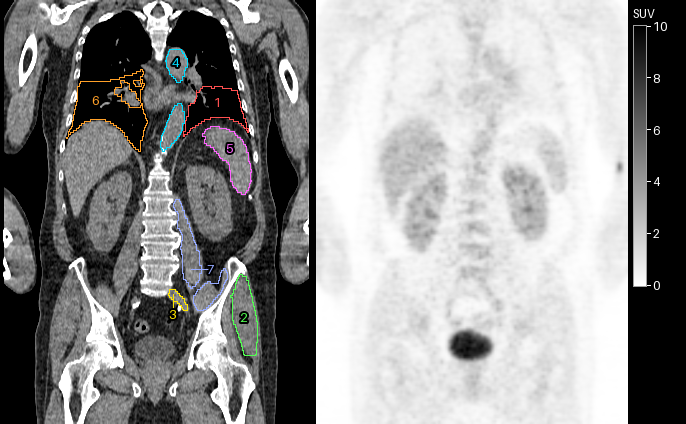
[18F]FDG PET/CT, coronal slice; left: CT; right: PET, darker meaning more uptake.
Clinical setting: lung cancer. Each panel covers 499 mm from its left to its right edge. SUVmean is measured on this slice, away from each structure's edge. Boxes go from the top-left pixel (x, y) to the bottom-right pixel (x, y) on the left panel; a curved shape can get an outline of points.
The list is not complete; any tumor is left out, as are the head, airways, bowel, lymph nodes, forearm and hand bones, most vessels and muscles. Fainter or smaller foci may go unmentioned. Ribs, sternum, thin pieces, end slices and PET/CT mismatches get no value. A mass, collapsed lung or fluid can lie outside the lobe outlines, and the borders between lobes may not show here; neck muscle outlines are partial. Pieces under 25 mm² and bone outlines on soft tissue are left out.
The plane lies in the back part of the trunk.
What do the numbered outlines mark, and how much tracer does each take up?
1: left lower lobe, SUVmean 0.7
2: left gluteus medius, SUVmean 1.0
3: left iliac vein, SUVmean 1.9
4: aorta, SUVmean 2.0
5: spleen, SUVmean 1.7
6: right lower lobe, SUVmean 0.7
7: left iliopsoas, SUVmean 0.9
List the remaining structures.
Right adrenal gland: (124, 161) to (130, 164)
Urinary bladder: (135, 336) to (173, 359); peak SUV 9.9 in this picture
Left kidney: (185, 165) to (231, 239); SUVmean 2.8
Right kidney: (86, 171) to (131, 250); SUVmean 2.8
Liver: (63, 122) to (131, 215); SUVmean 2.5
Left upper lobe: (167, 11) to (237, 89); SUVmean 0.6
Right upper lobe: (79, 11) to (150, 82); SUVmean 0.6
Pulmonary artery: (190, 71) to (199, 83)
Left deep back muscles: (166, 0) to (177, 3)
Right deep back muscles: (139, 0) to (149, 3)
Right gluteus medius: (49, 270) to (79, 367); SUVmean 1.0
Left gluteus minimus: outline (228, 296) (229, 324) (238, 347) (239, 357) (235, 357) (232, 354) (220, 320) (221, 308); SUVmean 1.0
Right gluteus minimus: outline (82, 293) (86, 296) (90, 306) (92, 320) (81, 346) (75, 354) (68, 357) (82, 320) (82, 306) (80, 305) (80, 295); SUVmean 0.9
Right iliopsoas: outline (140, 206) (138, 214) (140, 221) (139, 254) (135, 263) (135, 271) (120, 296) (116, 309) (112, 312) (94, 297) (92, 289) (95, 289) (97, 285) (105, 285) (110, 289) (115, 288) (115, 263) (129, 230) (129, 225); SUVmean 0.8
Left ilium and acetabulum: outline (230, 257) (235, 257) (242, 263) (246, 271) (239, 273) (232, 281) (220, 308) (218, 324) (225, 342) (224, 344) (210, 342) (202, 346) (198, 352) (194, 353) (194, 357) (198, 358) (201, 367) (196, 367) (195, 365) (188, 369) (188, 358) (196, 335) (197, 323) (202, 311) (206, 310) (224, 290) (229, 277) (228, 259); SUVmean 1.3
Left inferior pubic (ischiopubic) ramus: (169, 383) to (177, 395)
Right ilium and acetabulum: outline (79, 257) (83, 259) (83, 275) (91, 294) (111, 315) (121, 361) (123, 362) (121, 369) (120, 367) (110, 367) (113, 355) (106, 346) (86, 339) (93, 324) (93, 313) (74, 266) (69, 267); SUVmean 1.4
Right inferior pubic (ischiopubic) ramus: (132, 383) to (140, 397)
Sacrum: (141, 287) to (167, 295); SUVmean 1.3
Left femur: (197, 340) to (254, 423); SUVmean 1.0
Right femur: (58, 340) to (112, 423); SUVmean 1.0
Left humerus: (279, 58) to (297, 104); SUVmean 0.6
Right humerus: (18, 34) to (36, 85) and (38, 2) to (49, 18); SUVmean 0.6
Left scapula: (227, 0) to (258, 23); SUVmean 1.0
Right scapula: outline (85, 0) (94, 1) (88, 1) (74, 8) (64, 23) (54, 25) (50, 22) (51, 4) (55, 4) (62, 9) (66, 4) (84, 2); SUVmean 1.1
Vertebrae (parts of 11 levels): (143, 2) to (156, 10) and (159, 2) to (170, 10) and (144, 11) to (170, 31) and (150, 32) to (166, 44) and (152, 45) to (165, 57) and (156, 58) to (160, 61) and (150, 159) to (168, 173) and (144, 176) to (170, 192) and (143, 197) to (174, 215) and (143, 220) to (173, 237) and (141, 242) to (178, 260) and (141, 265) to (177, 284); SUVmean 2.1
Right ribs: (136, 11) to (145, 20) and (99, 13) to (112, 22) and (82, 26) to (89, 33) and (79, 38) to (83, 44) and (76, 53) to (81, 59) and (74, 69) to (79, 78) and (70, 90) to (76, 102) and (66, 114) to (71, 127) and (60, 139) to (64, 151) and (59, 169) to (62, 179) and (62, 203) to (64, 211)
Left ribs: (197, 8) to (211, 14) and (170, 11) to (179, 18) and (220, 19) to (227, 25) and (226, 32) to (231, 38) and (230, 45) to (234, 53) and (233, 60) to (238, 70) and (237, 79) to (243, 89) and (241, 99) to (246, 112) and (249, 124) to (252, 136) and (253, 150) to (256, 162)
On PET there is increased uptake at (196, 176) to (200, 181), (207, 206) to (215, 211) and (208, 189) to (210, 192), in or next to the left kidney (brightest of these: peak SUV 5.2 in this picture). Increased uptake in or close to the right kidney lies at (97, 225) to (100, 228), (110, 210) to (118, 217) and (119, 186) to (121, 190); highest among them: peak SUV 4.5 in this picture.